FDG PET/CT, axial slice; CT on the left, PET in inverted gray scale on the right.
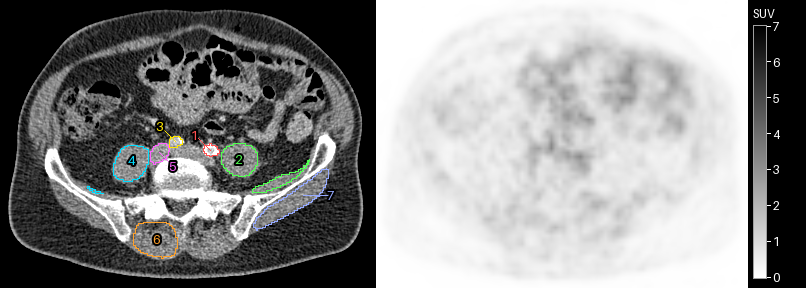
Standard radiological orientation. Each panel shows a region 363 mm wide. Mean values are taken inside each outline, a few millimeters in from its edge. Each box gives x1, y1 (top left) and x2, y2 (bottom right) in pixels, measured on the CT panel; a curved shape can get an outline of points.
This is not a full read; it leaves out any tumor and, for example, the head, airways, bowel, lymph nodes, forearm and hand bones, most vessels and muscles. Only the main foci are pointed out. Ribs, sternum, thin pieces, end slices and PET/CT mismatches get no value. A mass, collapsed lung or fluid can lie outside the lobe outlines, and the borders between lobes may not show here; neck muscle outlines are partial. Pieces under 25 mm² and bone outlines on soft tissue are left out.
Pelvis.
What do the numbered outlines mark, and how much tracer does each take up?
1: left iliac artery
2: left psoas and iliacus, mean SUV 0.7
3: right common iliac artery
4: right psoas and iliacus, mean SUV 0.7
5: right common iliac vein, mean SUV 2.0
6: right paraspinal muscles, mean SUV 0.8
7: left gluteus medius, mean SUV 0.6
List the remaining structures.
Left iliac vein: x1=172 y1=145 x2=212 y2=165; mean SUV 2.3
Left paraspinal muscles: x1=190 y1=225 x2=232 y2=258; mean SUV 0.9
Right gluteus medius: outline 50,183 97,211 108,222 108,230 95,227 59,204 50,192; mean SUV 0.5
Left iliac bone: outline 321,132 326,132 334,142 334,153 325,167 264,205 249,225 245,238 238,241 233,236 232,225 240,216 244,197 277,193 302,177 315,155; mean SUV 1.1
Right iliac bone: outline 50,146 55,146 63,170 78,188 99,199 120,200 123,218 131,229 126,241 116,236 115,229 102,213 50,178 44,165; mean SUV 1.0
Sacrum: x1=124 y1=186 x2=240 y2=225; mean SUV 1.3
Vertebra: x1=155 y1=159 x2=206 y2=179